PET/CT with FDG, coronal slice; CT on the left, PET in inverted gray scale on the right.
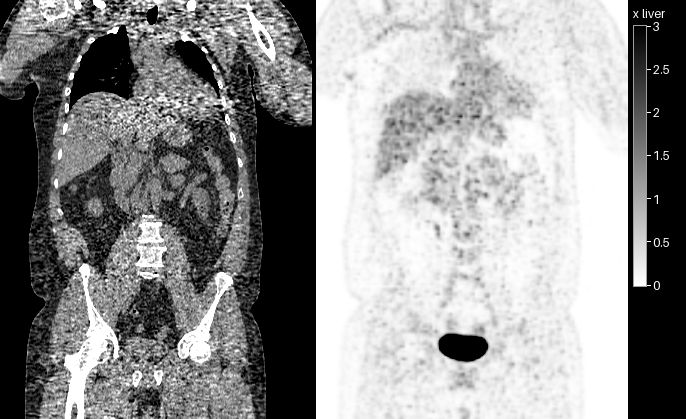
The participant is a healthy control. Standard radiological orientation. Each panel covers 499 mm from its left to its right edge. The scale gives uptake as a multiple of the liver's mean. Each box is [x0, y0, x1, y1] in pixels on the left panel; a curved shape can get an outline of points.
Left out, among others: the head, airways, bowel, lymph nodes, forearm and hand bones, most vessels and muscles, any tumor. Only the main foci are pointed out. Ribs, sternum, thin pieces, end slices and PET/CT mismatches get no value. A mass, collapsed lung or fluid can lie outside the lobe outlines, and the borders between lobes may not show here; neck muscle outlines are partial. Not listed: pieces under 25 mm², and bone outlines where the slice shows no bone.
The plane lies in the middle of the trunk.
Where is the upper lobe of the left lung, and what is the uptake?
Outline 179,41 184,44 186,42 193,44 204,54 212,72 212,77 218,86 218,96 215,89 207,81 199,77 183,62 182,57 175,50 175,44 and [222, 114, 223, 118]; about 0.2 x liver.
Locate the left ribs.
At [182, 35, 192, 40] and [202, 47, 206, 52] and [212, 64, 215, 69] and [218, 81, 221, 87] and [221, 98, 225, 104] and [225, 114, 229, 124] and [230, 132, 234, 141] and [238, 158, 241, 166] and [238, 189, 242, 197].
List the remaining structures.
Right iliac bone and acetabulum: outline 82,264 86,264 89,270 88,286 93,305 109,329 114,333 117,341 118,352 115,358 111,346 103,340 88,339 86,334 90,321 82,274 79,271; about 0.5 x liver
Pancreas: [122, 158, 140, 188] and [163, 155, 190, 173]; about 0.7 x liver
Right lobe of the thyroid: [140, 0, 145, 11]
Right kidney: [85, 198, 102, 217]
Upper lobe of the right lung: [76, 26, 132, 75]; about 0.3 x liver
Stomach with its contents: [163, 125, 192, 147]; about 0.7 x liver
Right ventricle: [155, 91, 172, 113]; about 1.0 x liver
Right gluteus medius: [49, 274, 81, 355]; about 0.3 x liver
Right ribs: [107, 28, 117, 33] and [88, 38, 93, 41] and [77, 56, 81, 61] and [69, 73, 73, 78] and [65, 88, 69, 94] and [65, 103, 67, 112] and [63, 123, 67, 134] and [58, 149, 61, 159] and [54, 179, 56, 187] and [58, 209, 62, 214]
IVC: [130, 190, 137, 213]
Right pubis: [132, 371, 140, 386]
Right humerus: [39, 0, 67, 21]; about 0.2 x liver
Aorta: [143, 50, 168, 85] and [149, 177, 160, 211]; about 0.9 x liver
Right scapula: [74, 0, 80, 9]
Middle lobe of the right lung: [70, 73, 129, 97]; about 0.3 x liver
Right gluteus minimus: outline 82,297 88,315 86,329 82,336 68,348 69,341 75,333 77,321 80,317 80,299; about 0.3 x liver
Left humerus: outline 247,1 251,7 252,14 270,37 274,50 273,61 261,49 253,33 249,15 244,6; about 0.3 x liver
Left femur: [190, 341, 210, 362]; about 0.2 x liver
Right clavicle: [94, 0, 104, 8]
Left gluteus minimus: [212, 305, 226, 349]; about 0.2 x liver
Left iliopsoas muscle: [165, 227, 215, 330] and [205, 356, 219, 386]; about 0.2 x liver
Lower lobe of the right lung: [69, 94, 87, 109] and [119, 97, 125, 99]
Right femur: [64, 337, 108, 418]; about 0.3 x liver
Left iliac bone and acetabulum: outline 218,272 223,272 231,277 231,283 215,303 208,328 208,337 204,340 197,340 190,351 189,349 187,350 187,356 181,358 177,354 177,344 188,331 196,329 212,305 216,296 216,274; about 0.4 x liver
Left ventricle: [177, 84, 210, 112] and [169, 85, 174, 90]; about 0.8 x liver
Left pubis: [154, 369, 162, 384]
Portal or splenic vein: [119, 138, 139, 159] and [159, 158, 164, 163]
Heart muscle: outline 186,78 199,79 211,86 217,100 213,112 208,115 202,115 199,118 190,118 171,110 166,92 175,87 175,82 178,79; about 0.7 x liver
Left gluteus medius: [219, 287, 242, 346]; about 0.2 x liver
Left clavicle: [186, 0, 195, 11]
Vertebrae (parts of four levels): [148, 215, 153, 216] and [138, 223, 162, 242] and [136, 246, 165, 266] and [140, 272, 157, 279]; about 0.7 x liver
Right iliac vein: outline 135,274 139,275 140,282 131,296 128,307 122,313 122,303 129,292 129,287; about 0.7 x liver
Right iliopsoas muscle: [89, 226, 137, 324]; about 0.2 x liver
Left external iliac vein: [174, 312, 181, 329]
Right atrium: [133, 75, 160, 109]; about 0.9 x liver
Pulmonary trunk: [165, 59, 185, 78]; about 0.9 x liver
Liver: [58, 94, 174, 187]; mean uptake on this slice 1.0 times the whole liver's mean
Bladder: [125, 337, 168, 356]; peak above the display maximum of 3 x liver
Left lobe of the thyroid: [158, 1, 164, 17]
Left iliac vein: [155, 274, 164, 282]